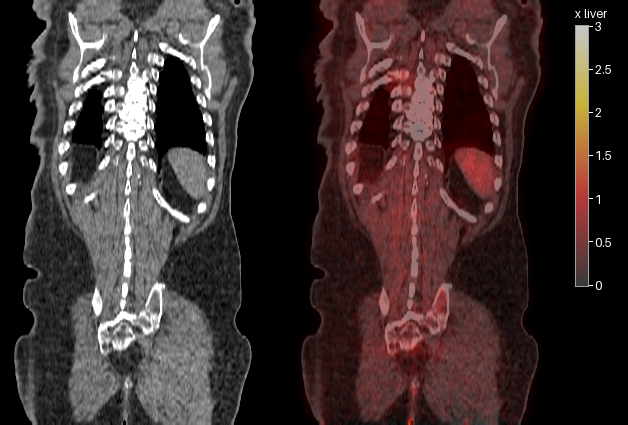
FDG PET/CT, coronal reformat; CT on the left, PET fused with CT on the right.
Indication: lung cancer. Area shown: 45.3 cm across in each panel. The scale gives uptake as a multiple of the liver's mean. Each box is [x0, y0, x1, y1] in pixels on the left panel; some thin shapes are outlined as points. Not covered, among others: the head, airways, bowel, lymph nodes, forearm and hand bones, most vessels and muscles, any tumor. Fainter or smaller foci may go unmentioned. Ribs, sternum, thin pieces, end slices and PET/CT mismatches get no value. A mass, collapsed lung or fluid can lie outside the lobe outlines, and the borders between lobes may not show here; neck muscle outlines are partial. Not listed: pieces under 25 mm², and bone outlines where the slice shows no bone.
The plane lies in the back part of the trunk.
[{"structure": "left lower lobe", "location": "[155, 56, 204, 158]", "uptake": "mean uptake 0.3 times the liver's"}, {"structure": "right lower lobe", "location": "[72, 91, 103, 146]", "uptake": "mean uptake 0.3 times the liver's"}, {"structure": "spleen", "location": "[168, 150, 205, 199]", "uptake": "mean uptake 0.8 times the liver's"}, {"structure": "left deep back muscles", "location": "[127, 162, 169, 311] and [137, 28, 156, 68]", "uptake": "mean uptake 0.4 times the liver's"}, {"structure": "right deep back muscles", "location": "[78, 150, 124, 321] and [112, 31, 131, 86]", "uptake": "mean uptake 0.5 times the liver's"}, {"structure": "left gluteus maximus", "location": "[137, 300, 211, 424]", "uptake": "mean uptake 0.3 times the liver's"}, {"structure": "right gluteus maximus", "location": "[70, 294, 115, 418]", "uptake": "mean uptake 0.4 times the liver's"}, {"structure": "left gluteus medius", "location": "[170, 291, 176, 296]"}, {"structure": "left ilium", "location": "[146, 281, 162, 327]", "uptake": "mean uptake 0.7 times the liver's"}, {"structure": "right ilium", "location": "[92, 287, 101, 315]", "uptake": "mean uptake 0.6 times the liver's"}, {"structure": "sacrum and coccyx", "location": "[98, 300, 152, 355] and [125, 381, 131, 386]", "uptake": "mean uptake 0.5 times the liver's"}, {"structure": "left scapula", "location": "outline 216,16 218,16 217,24 208,40 205,41 202,50 202,65 206,66 210,75 210,96 206,96 205,87 208,86 209,81 207,72 201,68 200,47 181,43 179,37 180,34 184,41 189,41 190,44 198,44 207,33 209,22 215,19"}, {"structure": "right scapula", "location": "outline 70,12 70,15 75,19 77,33 83,44 96,44 97,41 102,40 104,34 103,43 99,49 85,49 82,53 77,80 73,80 73,78 75,69 78,68 80,61 80,47 72,33 69,21"}, {"structure": "vertebrae (parts of 15 levels)", "location": "[134, 31, 136, 40] and [132, 50, 135, 58] and [148, 53, 154, 65] and [130, 62, 137, 74] and [113, 69, 120, 80] and [127, 72, 150, 90] and [113, 87, 123, 96] and [124, 87, 147, 105] and [114, 103, 146, 121] and [113, 122, 145, 140] and [113, 141, 121, 149] and [139, 141, 146, 149] and [127, 144, 134, 158] and [113, 156, 117, 165] and [141, 156, 147, 165] and [127, 162, 131, 177] and [125, 181, 130, 193] and [124, 200, 128, 215] and [124, 219, 129, 233] and [125, 237, 130, 258] and [124, 256, 130, 274] and [122, 281, 126, 296]"}, {"structure": "right ribs", "location": "[82, 59, 104, 77] and outline 105,72 112,72 111,77 107,77 106,80 99,80 98,83 90,83 89,86 86,87 86,90 83,90 82,93 75,96 76,87 80,87 81,84 87,84 88,81 92,81 97,75 104,75 and [105, 84, 113, 96] and [105, 100, 114, 111] and [69, 103, 80, 115] and [107, 116, 115, 127] and [64, 122, 74, 133] and [105, 134, 113, 146] and [59, 144, 68, 152] and [99, 156, 109, 168] and [59, 162, 66, 174] and [67, 184, 74, 193] and [86, 194, 94, 199]"}, {"structure": "left ribs", "location": "outline 161,44 166,44 167,47 176,50 177,53 182,53 183,56 189,56 190,59 194,59 195,68 193,68 192,65 189,65 188,61 184,61 183,58 180,58 179,55 173,55 172,52 163,52 and [156, 56, 163, 65] and [152, 69, 158, 77] and [192, 78, 199, 86] and [149, 84, 155, 96] and [197, 97, 205, 105] and [148, 100, 154, 111] and [203, 116, 210, 124] and [147, 119, 153, 127] and [206, 131, 213, 146] and [147, 137, 153, 146] and [208, 156, 215, 168] and [149, 159, 155, 171] and [208, 178, 213, 190] and outline 154,187 166,205 169,206 170,209 174,209 175,212 180,212 181,216 188,216 188,221 180,221 175,215 171,215 170,209 167,208 166,205 160,205 154,196 and [198, 203, 204, 211]"}]